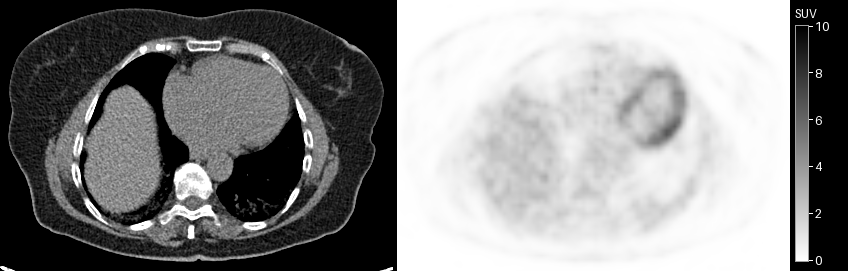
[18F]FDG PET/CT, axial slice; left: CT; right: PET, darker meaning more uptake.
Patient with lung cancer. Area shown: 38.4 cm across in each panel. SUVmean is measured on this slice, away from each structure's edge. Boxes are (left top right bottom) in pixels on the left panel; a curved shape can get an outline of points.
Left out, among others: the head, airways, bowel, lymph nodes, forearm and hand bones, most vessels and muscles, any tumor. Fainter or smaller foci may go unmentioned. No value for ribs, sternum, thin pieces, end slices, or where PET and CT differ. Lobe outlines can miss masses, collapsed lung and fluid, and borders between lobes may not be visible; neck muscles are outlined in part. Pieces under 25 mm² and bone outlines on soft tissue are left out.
Level of the lung bases and upper abdomen.
Anatomy and uptake:
- Liver: (84 88 159 211); SUVmean 2.1
- Left lower lobe: (217 145 303 212); SUVmean 0.6
- Right lower lobe: (160 122 187 171) and (90 95 105 125)
- Right middle lobe: (103 54 174 121); SUVmean 0.4
- Left upper lobe: (269 114 303 148)
- Myocardium: outline 260,68 271,69 285,83 287,118 273,138 263,144 244,147 238,142 262,134 277,118 281,101 277,82 268,74 260,74 217,114 214,114 214,106 243,75; SUVmean 4.0
- Left atrium: (189 120 237 147); SUVmean 1.6
- Right atrium: (161 75 211 133); SUVmean 1.4
- Left ventricle: (217 75 280 141); SUVmean 2.5
- Right ventricle: (187 59 259 107); SUVmean 1.6
- Aorta: (207 152 233 181); SUVmean 1.7
- Left deep back muscles: (197 220 237 238); SUVmean 0.9
- Right deep back muscles: (151 219 186 239); SUVmean 1.0
- Sternum: (187 40 221 50)
- Vertebrae (parts of three levels): (183 163 205 174) and (175 169 211 199) and (161 205 219 224) and (188 225 193 237); SUVmean 1.8
- Right ribs: (121 46 145 67) and (84 97 96 122) and (74 135 82 154) and (72 165 80 187) and (86 200 106 224) and (132 220 151 228)
- Left ribs: (272 63 282 73) and (297 100 305 121) and (304 131 311 147) and (303 155 310 171) and (281 189 297 213) and (243 222 263 228)